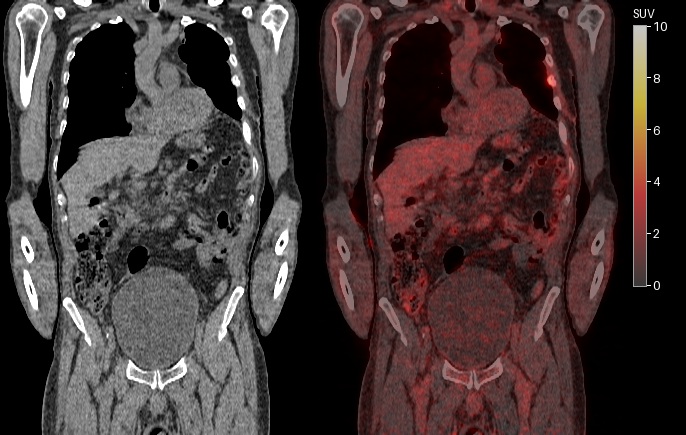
18F-FDG PET/CT, coronal view; left: CT; right: fused PET/CT.
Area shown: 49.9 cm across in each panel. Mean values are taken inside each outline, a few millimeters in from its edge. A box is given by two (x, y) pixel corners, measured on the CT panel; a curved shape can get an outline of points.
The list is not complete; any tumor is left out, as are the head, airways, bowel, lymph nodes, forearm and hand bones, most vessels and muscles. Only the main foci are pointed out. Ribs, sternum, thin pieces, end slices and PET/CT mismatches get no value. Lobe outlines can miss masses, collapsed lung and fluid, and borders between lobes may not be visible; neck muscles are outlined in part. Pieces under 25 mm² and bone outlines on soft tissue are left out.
The plane lies in the middle of the trunk.
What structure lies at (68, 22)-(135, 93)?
Right upper lobe, SUVmean 0.4.
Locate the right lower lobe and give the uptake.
Outline (77, 122) (106, 127) (116, 134) (98, 136) (91, 140) (82, 141) (73, 150) (74, 158) (71, 164) (57, 177) (57, 161) (61, 149) (63, 131) (65, 127); SUVmean 0.2.
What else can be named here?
Right scapula: (54, 7)-(64, 18) and (27, 0)-(41, 3); SUVmean 0.9
Left upper lobe: (178, 24)-(240, 119); SUVmean 0.4
Pancreas: (125, 184)-(147, 215) and (164, 156)-(175, 168); SUVmean 1.1
Main pulmonary artery: (158, 62)-(179, 95); SUVmean 1.8
Right middle lobe: (67, 84)-(134, 134); SUVmean 0.3
Gallbladder: (87, 187)-(102, 196); SUVmean 2.1
Right pubic bone: (126, 360)-(155, 389); SUVmean 1.7
Right atrium: (124, 94)-(148, 130); SUVmean 1.4
Left ribs: (181, 17)-(194, 25) and (206, 24)-(214, 29) and (225, 37)-(231, 44) and (229, 54)-(236, 66) and (232, 75)-(238, 85) and (238, 97)-(244, 110) and (243, 124)-(249, 141) and (253, 157)-(256, 173) and (250, 195)-(252, 201)
Left clavicle: (208, 0)-(221, 6)
Right ilium: outline (65, 296) (70, 298) (76, 307) (89, 342) (85, 340) (84, 332) (79, 329) (68, 309) (63, 305); SUVmean 0.9
Right ribs: (109, 17)-(121, 23) and (91, 24)-(99, 29) and (73, 37)-(81, 42) and (67, 52)-(74, 61) and (63, 73)-(69, 83) and (63, 97)-(67, 108) and (60, 120)-(66, 134) and (53, 156)-(56, 170) and (58, 195)-(61, 203)
Portal and splenic vein: (132, 180)-(144, 188) and (117, 172)-(122, 179) and (159, 171)-(165, 175)
Myocardium: (164, 86)-(212, 128); SUVmean 1.5
Left scapula: (242, 6)-(251, 18) and (266, 0)-(274, 3); SUVmean 0.6
Urinary bladder: (110, 266)-(195, 368); peak SUV 2.1 in this picture
Liver: (61, 135)-(170, 237); SUVmean 2.1
Left iliopsoas: (201, 296)-(229, 380); SUVmean 1.0
Right iliac artery: (105, 326)-(111, 336)
Left ilium: outline (236, 287) (241, 287) (243, 290) (226, 324) (226, 333) (219, 340) (220, 326) (232, 292); SUVmean 1.0
Right clavicle: (74, 0)-(90, 6)
Left humerus: (261, 4)-(287, 51); SUVmean 0.4
Stomach: (176, 131)-(205, 147); SUVmean 2.0
Left iliac artery: (195, 324)-(202, 335)
Left femoral vein: (201, 373)-(203, 376)
Left ventricle: (176, 92)-(205, 123); SUVmean 1.6
Right ventricle: (145, 105)-(179, 132); SUVmean 1.8
Left gluteus minimus: (233, 304)-(241, 320)
Left pubic bone: (158, 358)-(186, 389); SUVmean 1.5
Right external iliac or femoral vein: (108, 334)-(114, 351)
Right gluteus minimus: (68, 319)-(72, 331)
Right iliopsoas: (81, 311)-(106, 385); SUVmean 0.9
Left external iliac or femoral vein: (194, 334)-(200, 357)
Aorta: (134, 41)-(160, 100); SUVmean 1.6
Right humerus: (16, 4)-(47, 108); SUVmean 0.7
Focal uptake in the chest, left of the midline, next to the left upper lobe and a left rib, at (230, 73)-(234, 85): peak SUV 4.5 in this picture.